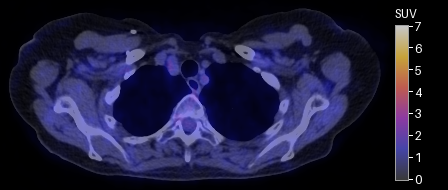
PET/CT with FDG, axial slice; PET fused with CT.
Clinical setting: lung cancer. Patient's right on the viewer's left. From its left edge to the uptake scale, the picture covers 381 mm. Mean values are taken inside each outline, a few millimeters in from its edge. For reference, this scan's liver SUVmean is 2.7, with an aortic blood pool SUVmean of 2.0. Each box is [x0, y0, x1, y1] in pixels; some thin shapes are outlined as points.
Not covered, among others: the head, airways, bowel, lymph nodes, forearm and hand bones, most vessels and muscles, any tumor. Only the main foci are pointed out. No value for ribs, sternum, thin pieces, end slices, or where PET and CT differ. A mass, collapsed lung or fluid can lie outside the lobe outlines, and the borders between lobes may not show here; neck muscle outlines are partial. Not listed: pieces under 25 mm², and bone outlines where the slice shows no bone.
Chest.
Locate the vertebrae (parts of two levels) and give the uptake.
At [175, 95, 203, 117] and [158, 121, 217, 145] and [185, 150, 189, 160]; SUVmean about 1.4.
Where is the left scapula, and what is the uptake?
Outline 313,94 327,99 328,105 312,114 293,145 292,156 282,160 288,147 286,142 262,153 279,135 290,131 299,122 304,106; SUVmean about 0.9.
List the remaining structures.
Left clavicle: [235, 45, 254, 60]
Right clavicle: [126, 49, 143, 65]
Left upper lobe: [199, 64, 277, 140]; SUVmean about 0.5, well below the liver
Left deep back muscles: [192, 141, 218, 158]; SUVmean about 0.8
Right upper lobe: [115, 67, 189, 135]; SUVmean about 0.6, well below the liver
Left ribs: [261, 73, 279, 88] and [280, 99, 288, 114] and [203, 118, 222, 140] and [266, 121, 282, 137]
Right scapula: outline 65,95 73,99 89,123 99,127 115,142 100,135 92,139 92,146 100,159 89,155 88,141 72,116 55,111 56,101; SUVmean about 1.0
Right ribs: [124, 70, 134, 78] and [106, 87, 120, 103] and [106, 115, 115, 128] and [165, 118, 173, 127] and [124, 135, 152, 143]
Right deep back muscles: [156, 139, 183, 157]; SUVmean about 0.8